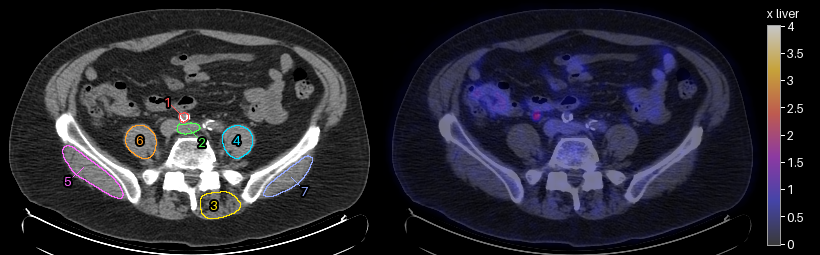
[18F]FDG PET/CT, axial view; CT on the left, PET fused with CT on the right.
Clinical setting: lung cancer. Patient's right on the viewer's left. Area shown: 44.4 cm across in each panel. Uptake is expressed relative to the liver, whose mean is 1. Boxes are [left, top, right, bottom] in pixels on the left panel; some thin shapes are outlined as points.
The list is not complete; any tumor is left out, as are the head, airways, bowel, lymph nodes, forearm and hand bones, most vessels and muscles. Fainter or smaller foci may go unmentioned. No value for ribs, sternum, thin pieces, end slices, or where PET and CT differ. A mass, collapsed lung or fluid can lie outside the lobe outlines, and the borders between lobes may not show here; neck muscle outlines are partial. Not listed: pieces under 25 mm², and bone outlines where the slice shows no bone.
Level of the iliac crests.
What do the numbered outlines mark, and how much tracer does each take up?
1: right common iliac artery
2: left common iliac vein
3: left deep back muscles, mean uptake 0.3 times the liver's
4: left psoas, mean uptake 0.2 times the liver's
5: right gluteus medius, mean uptake 0.3 times the liver's
6: right psoas, mean uptake 0.2 times the liver's
7: left gluteus medius, mean uptake 0.2 times the liver's
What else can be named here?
Left iliac artery: [202, 120, 223, 130]
Right common iliac vein: [160, 119, 177, 136]; mean uptake 0.7 times the liver's
Right deep back muscles: [143, 188, 187, 218]; mean uptake 0.3 times the liver's
Left ilium: outline 311,127 319,130 314,146 272,177 254,200 246,201 242,195 252,175 288,155; mean uptake 0.4 times the liver's
Right ilium: outline 67,113 99,154 134,176 140,192 136,203 128,198 122,185 107,169 59,135 56,122; mean uptake 0.4 times the liver's
Sacrum: [224, 171, 241, 183] and [143, 170, 157, 183] and [207, 172, 216, 175]
Vertebra: [167, 138, 214, 168] and [200, 178, 214, 190] and outline 177,179 180,179 193,191 195,199 194,208 191,206 190,195 186,191 169,188; mean uptake 0.6 times the liver's